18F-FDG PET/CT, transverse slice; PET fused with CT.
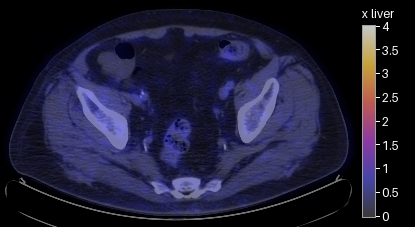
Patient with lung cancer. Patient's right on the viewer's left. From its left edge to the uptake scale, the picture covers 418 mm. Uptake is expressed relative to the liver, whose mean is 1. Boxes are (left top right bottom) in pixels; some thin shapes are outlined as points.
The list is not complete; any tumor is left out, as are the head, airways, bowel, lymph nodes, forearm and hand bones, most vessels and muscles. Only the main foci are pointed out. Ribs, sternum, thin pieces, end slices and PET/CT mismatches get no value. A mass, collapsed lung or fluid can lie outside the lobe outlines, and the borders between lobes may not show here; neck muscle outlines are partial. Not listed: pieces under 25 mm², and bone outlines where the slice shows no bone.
The slice passes through the pelvis.
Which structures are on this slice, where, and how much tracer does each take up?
[{"structure": "left external iliac artery", "location": "(226 81 233 88)"}, {"structure": "right external iliac artery", "location": "(140 92 146 99)"}, {"structure": "left external iliac vein", "location": "(218 86 228 98)"}, {"structure": "right external iliac vein", "location": "(131 94 140 105)"}, {"structure": "left gluteus maximus", "location": "(222 141 309 195)", "uptake": "about 0.4 x liver"}, {"structure": "right gluteus maximus", "location": "outline 57,146 84,151 129,173 151,188 152,197 145,198 129,190 89,178 67,165 55,151", "uptake": "about 0.4 x liver"}, {"structure": "left gluteus medius", "location": "(261 78 315 146)", "uptake": "about 0.3 x liver"}, {"structure": "right gluteus medius", "location": "(45 95 87 147)", "uptake": "about 0.4 x liver"}, {"structure": "left gluteus minimus", "location": "outline 288,77 295,78 289,113 275,130 263,135 279,103 281,85", "uptake": "about 0.4 x liver"}, {"structure": "right gluteus minimus", "location": "outline 63,88 71,92 84,116 103,134 107,142 89,135 73,121 61,94", "uptake": "about 0.5 x liver"}, {"structure": "left iliopsoas muscle", "location": "(234 59 278 105)", "uptake": "about 0.5 x liver"}, {"structure": "right iliopsoas muscle", "location": "(76 76 128 114)", "uptake": "about 0.6 x liver"}, {"structure": "left iliac bone", "location": "(238 79 278 142)", "uptake": "about 0.5 x liver"}, {"structure": "right iliac bone", "location": "(76 87 127 148)", "uptake": "about 0.7 x liver"}, {"structure": "sacrum", "location": "(170 178 220 197) and (152 182 168 193)", "uptake": "about 0.5 x liver"}]